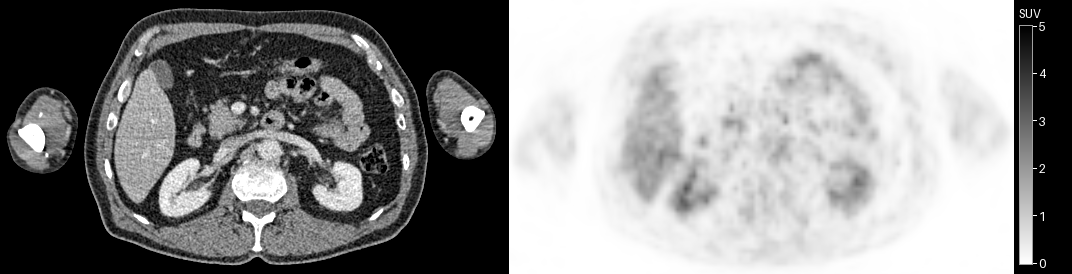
PET/CT with FDG, axial slice; left: CT; right: PET, darker meaning more uptake.
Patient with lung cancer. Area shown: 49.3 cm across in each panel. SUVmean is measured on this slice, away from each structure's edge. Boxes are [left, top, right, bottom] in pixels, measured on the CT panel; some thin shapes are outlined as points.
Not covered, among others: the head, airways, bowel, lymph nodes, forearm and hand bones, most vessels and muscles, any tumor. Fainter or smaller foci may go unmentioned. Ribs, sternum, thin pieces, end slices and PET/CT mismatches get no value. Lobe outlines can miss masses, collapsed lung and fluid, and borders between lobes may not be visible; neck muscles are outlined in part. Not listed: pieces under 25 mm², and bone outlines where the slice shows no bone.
Abdomen.
Structures:
- Gallbladder: [151, 60, 173, 87]; SUVmean 0.9
- Left kidney: [312, 162, 362, 210]; SUVmean 1.9
- Right kidney: [158, 157, 210, 216]; SUVmean 2.0
- Liver: [114, 68, 174, 203]; SUVmean 1.6
- Pancreas: [209, 102, 243, 138]; SUVmean 1.3
- Aorta: [257, 139, 280, 159]; SUVmean 1.5
- Inferior vena cava: [220, 137, 243, 152]; SUVmean 1.0
- Left deep back muscles: [264, 220, 345, 253]; SUVmean 0.5
- Right deep back muscles: [167, 220, 251, 253]; SUVmean 0.5
- Left psoas: [288, 180, 296, 206]
- Right psoas: [220, 183, 233, 206]
- Left humerus: [461, 106, 483, 131]; SUVmean 0.5
- Right humerus: [19, 123, 44, 151]; SUVmean 0.6
- Vertebra: [232, 173, 285, 201] and outline 243,213 251,214 257,219 262,219 273,213 273,219 264,223 260,228 259,250 254,249 254,225 247,219 243,219; SUVmean 1.0
- Right ribs: [118, 82, 126, 99] and [107, 113, 116, 129] and [104, 159, 111, 176] and [134, 214, 148, 223]
- Left ribs: [392, 90, 404, 106] and [397, 114, 405, 129] and [403, 154, 408, 167] and [371, 208, 382, 219]